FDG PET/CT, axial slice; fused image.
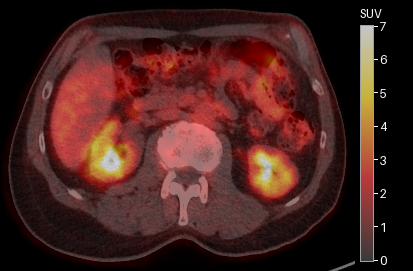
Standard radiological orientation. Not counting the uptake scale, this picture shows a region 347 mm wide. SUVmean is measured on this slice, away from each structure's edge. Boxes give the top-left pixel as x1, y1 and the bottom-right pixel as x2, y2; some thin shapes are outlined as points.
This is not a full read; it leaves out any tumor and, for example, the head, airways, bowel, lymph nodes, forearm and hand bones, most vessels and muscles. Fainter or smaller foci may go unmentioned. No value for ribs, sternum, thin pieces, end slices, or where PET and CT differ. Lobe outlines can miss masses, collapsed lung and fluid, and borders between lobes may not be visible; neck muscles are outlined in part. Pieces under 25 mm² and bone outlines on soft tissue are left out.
Abdominal level.
The left kidney is at x1=247 y1=145 x2=299 y2=196, SUVmean about 4.0. Right kidney, x1=90 y1=121 x2=143 y2=181, SUVmean about 4.3. Liver x1=50 y1=45 x2=114 y2=169: SUVmean about 2.2. The pancreas is at x1=158 y1=87 x2=189 y2=106, SUVmean about 1.5. The aorta is at x1=194 y1=102 x2=216 y2=123, SUVmean about 2.3. The inferior vena cava is at x1=158 y1=108 x2=182 y2=120. Left deep back muscles, x1=191 y1=194 x2=259 y2=235, SUVmean about 0.7. Right deep back muscles x1=101 y1=191 x2=176 y2=232: SUVmean about 0.7. Left psoas, x1=216 y1=144 x2=230 y2=185, SUVmean about 0.5. Right psoas x1=140 y1=140 x2=156 y2=179: SUVmean about 0.7. Vertebrae (parts of two levels), x1=159 y1=122 x2=220 y2=170 and x1=161 y1=172 x2=174 y2=197 and x1=199 y1=177 x2=207 y2=202 and outline 172,183 178,184 184,192 193,185 199,188 200,194 190,197 185,205 187,216 185,224 179,223 180,199 170,192, SUVmean about 1.6. The right ribs are at x1=42 y1=83 x2=51 y2=98 and x1=39 y1=133 x2=44 y2=151 and x1=69 y1=191 x2=80 y2=198. Left ribs: x1=313 y1=81 x2=322 y2=94 and x1=320 y1=132 x2=325 y2=146 and x1=286 y1=198 x2=297 y2=205.
On PET there is increased uptake at x1=254 y1=151 x2=289 y2=190, in or next to the left kidney (peak over SUV 7, where the scale ends). Increased uptake in or close to the right kidney lies at x1=90 y1=126 x2=124 y2=176; peak over SUV 7, where the scale ends.